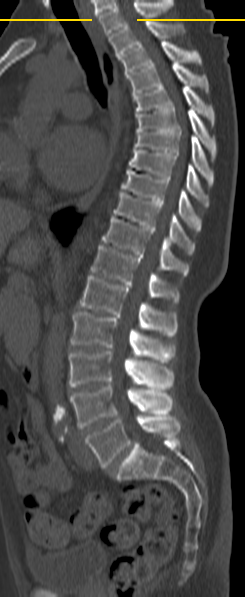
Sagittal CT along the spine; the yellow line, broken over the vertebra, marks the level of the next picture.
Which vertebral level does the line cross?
The slice is at T1.
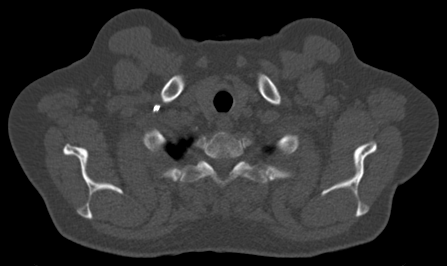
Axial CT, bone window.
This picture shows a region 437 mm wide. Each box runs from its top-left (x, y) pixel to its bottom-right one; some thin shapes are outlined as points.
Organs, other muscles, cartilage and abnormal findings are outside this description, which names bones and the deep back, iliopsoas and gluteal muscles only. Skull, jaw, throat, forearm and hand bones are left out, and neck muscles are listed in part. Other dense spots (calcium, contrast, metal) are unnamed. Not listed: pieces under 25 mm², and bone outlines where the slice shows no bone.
T1: (204, 133) to (243, 158) and (233, 171) to (240, 177). The part of T2 is at (181, 161) to (214, 181) and (232, 162) to (266, 183). Left rib 1: (276, 133) to (298, 153) and (243, 138) to (249, 145). Left rib 2: (260, 165) to (291, 180). Right rib 1: (144, 130) to (164, 150). The right rib 2 is at (163, 166) to (187, 180). Left clavicle: (257, 73) to (280, 104). Right clavicle at (160, 74) to (184, 103). Left scapula: outline (370, 141) (377, 148) (365, 158) (358, 185) (359, 199) (368, 208) (356, 216) (357, 201) (349, 190) (323, 192) (353, 173) (355, 149). The right scapula is at outline (66, 144) (87, 151) (86, 170) (92, 179) (110, 183) (121, 191) (95, 192) (89, 201) (91, 218) (78, 212) (88, 200) (89, 190) (79, 160) (63, 152). Left paraspinal muscles at (227, 181) to (264, 212). Right paraspinal muscles: (181, 181) to (215, 212).